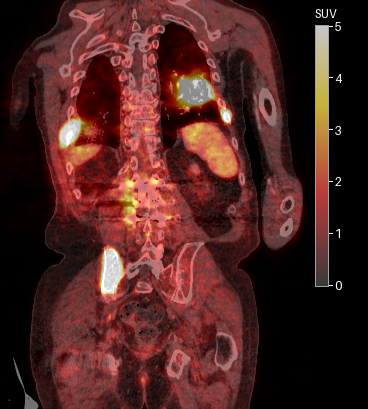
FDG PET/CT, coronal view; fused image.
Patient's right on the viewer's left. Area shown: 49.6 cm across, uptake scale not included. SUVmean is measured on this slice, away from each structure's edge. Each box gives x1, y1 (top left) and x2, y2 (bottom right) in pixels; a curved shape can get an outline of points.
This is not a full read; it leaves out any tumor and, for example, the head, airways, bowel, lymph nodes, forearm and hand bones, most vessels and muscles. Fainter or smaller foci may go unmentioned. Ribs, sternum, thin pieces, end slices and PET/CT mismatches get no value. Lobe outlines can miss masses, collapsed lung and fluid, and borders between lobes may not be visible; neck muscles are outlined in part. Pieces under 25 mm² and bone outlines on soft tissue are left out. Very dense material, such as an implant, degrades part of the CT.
The plane lies in the back part of the trunk.
Outlined structures:
Left kidney: x1=192 y1=164 x2=198 y2=173
Liver: x1=71 y1=145 x2=98 y2=163; SUVmean about 2.6
Left lower lobe: outline 208,100 211,100 216,105 214,107 219,113 222,122 190,118 192,122 174,129 174,141 164,147 161,120 162,108 169,126 169,116 173,114 168,113 173,107 171,105 174,101 178,101 181,104 178,105 176,102 174,105 176,109 181,109 182,111 178,114 183,116 191,112 190,106 196,106 200,109 and x1=157 y1=59 x2=198 y2=81 and x1=160 y1=92 x2=174 y2=102; SUVmean about 0.5
Right lower lobe: x1=77 y1=58 x2=119 y2=127; SUVmean about 0.9
Left upper lobe: x1=157 y1=23 x2=208 y2=73; SUVmean about 0.6
Spleen: x1=181 y1=123 x2=236 y2=177; SUVmean about 2.5
Left deep back muscles: x1=138 y1=0 x2=154 y2=28 and x1=164 y1=222 x2=183 y2=245; SUVmean about 1.0
Right deep back muscles: x1=100 y1=205 x2=136 y2=261 and x1=112 y1=8 x2=131 y2=41; SUVmean about 1.2
Left gluteus maximus: x1=197 y1=382 x2=228 y2=408 and x1=216 y1=300 x2=222 y2=306 and x1=235 y1=318 x2=238 y2=322 and x1=211 y1=313 x2=215 y2=315; SUVmean about 1.0
Right gluteus maximus: x1=53 y1=262 x2=108 y2=408; SUVmean about 0.8
Left gluteus medius: x1=193 y1=252 x2=219 y2=308 and x1=212 y1=300 x2=238 y2=330; SUVmean about 1.1
Right gluteus medius: x1=95 y1=256 x2=101 y2=274
Left ilium: x1=173 y1=241 x2=203 y2=302; SUVmean about 1.4
Left ischium: x1=167 y1=350 x2=189 y2=377; SUVmean about 1.1
Right ilium: x1=101 y1=245 x2=119 y2=300; overlapped by the focus
Right ischium: x1=106 y1=354 x2=117 y2=374
Sacrum: x1=151 y1=264 x2=175 y2=299 and outline 126,269 128,269 129,273 132,273 136,269 138,270 136,274 127,279 123,293 114,298 115,285 and x1=135 y1=281 x2=151 y2=292; SUVmean about 1.2
Left femur: x1=215 y1=331 x2=236 y2=370; SUVmean about 0.5
Left humerus: x1=259 y1=87 x2=275 y2=125; SUVmean about 0.6
Left scapula: outline 171,0 190,0 187,3 188,7 202,16 209,31 213,32 218,29 219,36 210,40 203,19 188,8 170,2; SUVmean about 0.9
Right scapula: outline 74,9 88,15 97,13 102,9 103,11 100,17 91,22 86,32 76,39 72,48 70,73 63,77 60,74 60,66 70,61 70,49 74,39 86,26 82,18 70,15 70,12; SUVmean about 1.1
Vertebrae (parts of 16 levels): x1=132 y1=8 x2=136 y2=18 and x1=131 y1=21 x2=139 y2=30 and x1=129 y1=24 x2=155 y2=43 and x1=115 y1=44 x2=133 y2=57 and x1=138 y1=44 x2=150 y2=51 and x1=143 y1=54 x2=148 y2=71 and x1=121 y1=56 x2=131 y2=66 and x1=129 y1=73 x2=134 y2=87 and x1=142 y1=73 x2=152 y2=87 and x1=129 y1=89 x2=139 y2=103 and x1=140 y1=89 x2=154 y2=102 and x1=131 y1=104 x2=156 y2=118 and x1=131 y1=121 x2=155 y2=135 and x1=131 y1=136 x2=138 y2=148 and x1=145 y1=136 x2=155 y2=152 and x1=150 y1=153 x2=158 y2=167 and x1=129 y1=156 x2=137 y2=168 and x1=131 y1=173 x2=163 y2=201 and x1=156 y1=191 x2=161 y2=201 and x1=168 y1=198 x2=174 y2=204 and x1=143 y1=201 x2=149 y2=207 and x1=175 y1=215 x2=179 y2=220 and x1=143 y1=220 x2=150 y2=234 and x1=159 y1=230 x2=163 y2=239 and x1=142 y1=237 x2=161 y2=255 and outline 161,246 163,252 158,258 158,264 155,267 147,262 140,263 133,268 129,266 129,263 133,263 146,253 155,260 159,256; SUVmean about 1.5
Right ribs: x1=86 y1=34 x2=103 y2=47 and outline 108,43 114,43 115,47 95,53 81,62 78,62 83,54 90,53 103,44 and x1=111 y1=56 x2=119 y2=64 and x1=73 y1=71 x2=84 y2=81 and x1=118 y1=71 x2=126 y2=80 and x1=122 y1=86 x2=129 y2=95 and x1=71 y1=87 x2=78 y2=96 and x1=123 y1=101 x2=129 y2=110 and x1=68 y1=106 x2=73 y2=118 and x1=124 y1=115 x2=129 y2=126 and x1=67 y1=132 x2=72 y2=143 and x1=124 y1=137 x2=130 y2=145 and x1=67 y1=162 x2=71 y2=173 and x1=119 y1=163 x2=127 y2=173 and x1=73 y1=189 x2=80 y2=197
Left ribs: outline 165,14 187,21 194,30 181,23 163,18 162,16 and x1=156 y1=25 x2=163 y2=32 and x1=153 y1=39 x2=158 y2=48 and x1=198 y1=41 x2=206 y2=50 and x1=148 y1=54 x2=154 y2=63 and x1=206 y1=59 x2=214 y2=67 and x1=149 y1=68 x2=155 y2=79 and x1=212 y1=73 x2=218 y2=80 and x1=151 y1=84 x2=156 y2=91 and x1=217 y1=99 x2=224 y2=107 and x1=153 y1=101 x2=157 y2=107 and x1=223 y1=113 x2=229 y2=122 and x1=231 y1=138 x2=236 y2=147 and x1=156 y1=138 x2=159 y2=142 and x1=157 y1=159 x2=163 y2=167 and x1=239 y1=173 x2=243 y2=183 and x1=228 y1=204 x2=234 y2=211
Increased uptake in the chest, left of the midline, next to the left lower lobe covers x1=175 y1=73 x2=214 y2=107 (peak over SUV 5, where the scale ends). A focus of increased uptake lies in the chest, right of the midline, next to the right lower lobe, at x1=60 y1=118 x2=81 y2=146; peak over SUV 5, where the scale ends. A focus of increased uptake lies at the edge of a left rib, at x1=220 y1=108 x2=230 y2=122; peak over SUV 5, where the scale ends. Increased uptake at the edge of the right ilium covers x1=100 y1=249 x2=121 y2=292 (peak over SUV 5, where the scale ends).